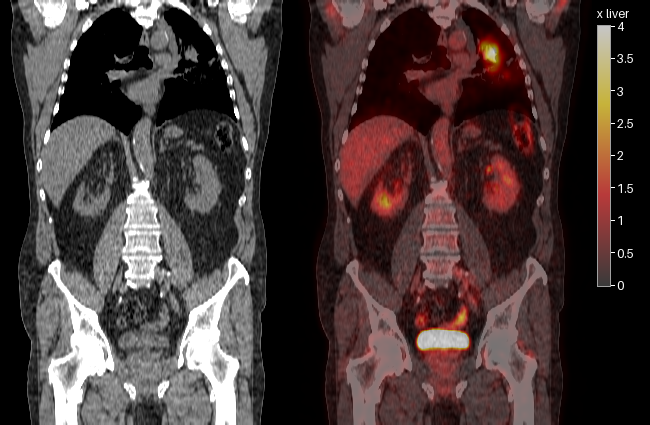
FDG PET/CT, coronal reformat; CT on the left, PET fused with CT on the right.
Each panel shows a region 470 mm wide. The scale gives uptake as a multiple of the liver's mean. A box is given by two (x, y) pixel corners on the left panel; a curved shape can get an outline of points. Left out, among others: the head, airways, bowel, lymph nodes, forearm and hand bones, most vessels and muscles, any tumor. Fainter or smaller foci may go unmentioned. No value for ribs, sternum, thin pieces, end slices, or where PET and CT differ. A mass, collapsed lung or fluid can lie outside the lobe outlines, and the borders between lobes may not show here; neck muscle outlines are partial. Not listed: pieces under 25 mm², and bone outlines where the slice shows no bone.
The plane lies in the middle of the trunk.
| Structure | Location | Uptake |
|---|---|---|
| left adrenal gland | (160, 141)-(168, 152) | - |
| right adrenal gland | (113, 134)-(119, 140) | - |
| urinary bladder | (118, 334)-(168, 349) | peak over 4 x liver, where the scale ends |
| left kidney | (184, 153)-(221, 211) | mean uptake 1.2 times the liver's |
| right kidney | (73, 181)-(109, 215) | mean uptake 1.5 times the liver's |
| liver | (43, 116)-(114, 205) | here 1.0 times the whole liver's mean |
| left lower lobe | (157, 84)-(234, 124) | mean uptake 0.2 times the liver's |
| right lower lobe | (52, 84)-(140, 133) | mean uptake 0.3 times the liver's |
| right middle lobe | (67, 75)-(109, 96) and (110, 81)-(116, 90) | mean uptake 0.3 times the liver's |
| left upper lobe | (174, 12)-(195, 40) and (165, 78)-(186, 90) and (165, 9)-(176, 24) and (205, 87)-(221, 90) and (200, 34)-(208, 46) and (178, 62)-(183, 71) and (211, 50)-(215, 55) | - |
| right upper lobe | (69, 9)-(141, 77) | mean uptake 0.2 times the liver's |
| pancreas | (192, 144)-(203, 149) | - |
| stomach | (165, 125)-(181, 136) | mean uptake 0.7 times the liver's |
| left atrium | (130, 78)-(158, 102) | mean uptake 0.7 times the liver's |
| aorta | (133, 116)-(153, 177) and (151, 25)-(171, 49) | mean uptake 0.8 times the liver's |
| left iliac artery | (164, 272)-(174, 286) | - |
| left iliac vein | (154, 266)-(167, 286) and (170, 294)-(178, 311) | - |
| right iliac vein | (113, 272)-(121, 293) | - |
| portal and splenic vein | (187, 141)-(194, 146) | - |
| pulmonary artery | (157, 53)-(169, 68) and (113, 72)-(128, 77) | mean uptake 0.7 times the liver's |
| left gluteus medius | (232, 281)-(251, 349) | mean uptake 0.3 times the liver's |
| right gluteus medius | (37, 275)-(57, 365) | mean uptake 0.3 times the liver's |
| left gluteus minimus | (219, 300)-(235, 352) | mean uptake 0.3 times the liver's |
| right gluteus minimus | (53, 300)-(72, 355) | mean uptake 0.4 times the liver's |
| left iliopsoas | outline (161, 209) (165, 209) (166, 215) (172, 219) (183, 237) (188, 250) (192, 281) (197, 281) (202, 275) (211, 275) (212, 272) (226, 272) (226, 280) (222, 286) (219, 286) (218, 290) (212, 293) (197, 308) (188, 308) (183, 291) (180, 290) (172, 272) (168, 268) (162, 240) | mean uptake 0.3 times the liver's |
| right iliopsoas | outline (117, 206) (120, 206) (123, 212) (120, 255) (117, 268) (104, 291) (99, 308) (97, 311) (93, 311) (92, 308) (88, 308) (87, 305) (76, 299) (69, 286) (67, 275) (72, 275) (74, 272) (75, 275) (82, 275) (89, 284) (96, 283) (94, 256) (103, 231) | mean uptake 0.3 times the liver's |
| left ilium and acetabulum | outline (229, 259) (237, 259) (240, 262) (240, 265) (247, 272) (248, 283) (245, 283) (243, 277) (239, 277) (222, 300) (216, 325) (219, 331) (218, 340) (197, 340) (194, 346) (187, 350) (186, 355) (183, 356) (183, 365) (178, 368) (181, 344) (189, 324) (190, 312) (192, 309) (196, 309) (197, 306) (202, 306) (211, 297) (214, 297) (221, 290) (221, 287) (225, 286) (229, 274) | mean uptake 0.2 times the liver's |
| left inferior pubic (ischiopubic) ramus | (157, 381)-(168, 396) | - |
| right ilium and acetabulum | outline (54, 259) (58, 259) (61, 280) (65, 281) (68, 290) (74, 294) (79, 303) (84, 303) (88, 309) (92, 309) (95, 312) (98, 327) (104, 334) (109, 347) (113, 368) (105, 368) (104, 356) (97, 352) (96, 349) (91, 349) (90, 346) (72, 346) (71, 337) (74, 333) (74, 328) (69, 303) (67, 297) (56, 286) (53, 275) (48, 271) | mean uptake 0.4 times the liver's |
| right inferior pubic (ischiopubic) ramus | (124, 381)-(134, 399) | - |
| sacrum | (128, 281)-(136, 286) | - |
| right clavicle | (89, 0)-(96, 2) | - |
| left femur | (186, 337)-(238, 424) | mean uptake 0.2 times the liver's |
| right femur | (48, 341)-(104, 424) | mean uptake 0.3 times the liver's |
| left humerus | (228, 0)-(257, 11) | mean uptake 0.1 times the liver's |
| right humerus | (34, 0)-(64, 15) | mean uptake 0.2 times the liver's |
| left scapula | (227, 3)-(246, 21) and (208, 0)-(217, 5) | mean uptake 0.3 times the liver's |
| right scapula | (45, 3)-(66, 27) and (75, 0)-(87, 8) | mean uptake 0.3 times the liver's |
| vertebrae (parts of six levels) | (118, 0)-(170, 18) and (137, 19)-(150, 24) and (128, 184)-(152, 202) and (124, 206)-(158, 227) and (123, 231)-(159, 252) and (123, 256)-(161, 277) | mean uptake 0.6 times the liver's |
| right ribs | (132, 9)-(134, 15) and (83, 19)-(90, 30) and (71, 41)-(76, 49) and (64, 59)-(68, 68) and (61, 75)-(66, 80) and (59, 87)-(63, 96) and (53, 103)-(58, 115) and (44, 131)-(49, 143) and (37, 159)-(41, 171) and (40, 191)-(44, 199) | - |
| left ribs | (171, 0)-(188, 11) and (204, 25)-(210, 33) and (216, 44)-(221, 52) and (222, 59)-(226, 68) and (227, 75)-(232, 83) and (230, 91)-(234, 99) and (234, 106)-(238, 118) and (243, 137)-(247, 149) and (246, 169)-(250, 180) and (239, 197)-(245, 205) | - |
On PET there is increased uptake at (82, 194)-(92, 208), in or next to the right kidney (peak uptake 2.7 times the liver's mean).
Increased uptake in the chest, left of the midline covers (181, 37)-(204, 74) (peak over 4 x liver, where the scale ends).
There is increased uptake outside the named organs at (158, 309)-(166, 324) (peak uptake 2.8 times the liver's mean).